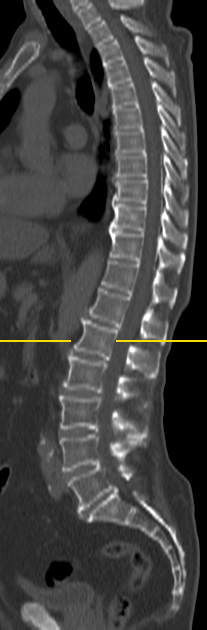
Sagittal CT along the spine; the yellow line, broken over the vertebra, marks the level of the next picture.
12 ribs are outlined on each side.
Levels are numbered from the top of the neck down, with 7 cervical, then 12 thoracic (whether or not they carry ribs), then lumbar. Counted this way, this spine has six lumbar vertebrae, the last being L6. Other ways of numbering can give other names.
The slice is at L2.
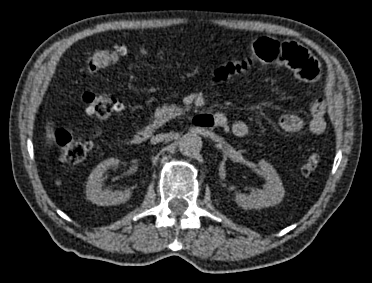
Transverse CT slice, soft-tissue window.
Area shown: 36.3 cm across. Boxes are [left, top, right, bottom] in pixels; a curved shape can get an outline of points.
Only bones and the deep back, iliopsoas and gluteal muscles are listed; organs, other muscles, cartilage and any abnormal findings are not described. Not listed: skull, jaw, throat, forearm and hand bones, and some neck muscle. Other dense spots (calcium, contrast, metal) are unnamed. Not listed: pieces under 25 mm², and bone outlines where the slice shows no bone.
[{"structure": "part of L1", "location": "[182, 219, 191, 227] and [169, 240, 181, 250] and [163, 217, 173, 225]"}, {"structure": "L2", "location": "outline 169,160 181,161 196,169 195,204 219,221 201,214 199,226 195,227 185,212 189,203 180,196 167,202 169,212 161,225 155,225 157,217 153,213 134,218 162,201 159,166"}, {"structure": "left rib 11", "location": "[332, 151, 341, 171]"}, {"structure": "left rib 12", "location": "[279, 225, 296, 235]"}, {"structure": "right rib 11", "location": "[28, 139, 33, 158]"}, {"structure": "right rib 12", "location": "[57, 209, 68, 219]"}, {"structure": "left paraspinal muscles", "location": "[186, 223, 261, 256]"}, {"structure": "right paraspinal muscles", "location": "[95, 222, 168, 250]"}, {"structure": "right psoas muscle", "location": "[145, 185, 154, 204]"}]